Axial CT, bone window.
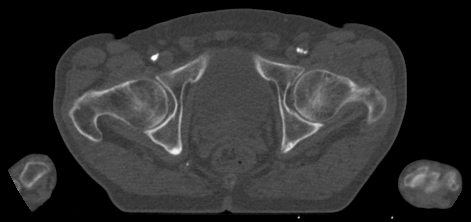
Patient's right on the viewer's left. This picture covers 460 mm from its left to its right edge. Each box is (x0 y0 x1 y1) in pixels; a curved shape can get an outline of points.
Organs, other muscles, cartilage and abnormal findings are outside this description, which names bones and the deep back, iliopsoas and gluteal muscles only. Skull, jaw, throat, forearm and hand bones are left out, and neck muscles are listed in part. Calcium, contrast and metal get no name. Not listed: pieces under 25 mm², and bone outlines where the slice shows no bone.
Pelvis.
The left hip bone around the acetabulum is at outline 252,54 303,68 303,76 286,89 287,105 290,108 295,106 323,125 289,152 281,153 282,119 278,91 271,81 262,78 255,70. Right acetabulum, superior pubic ramus and ischium: outline 207,51 212,56 203,75 183,91 181,152 170,155 144,133 147,126 166,117 175,107 172,94 155,81 156,76 186,65. Left femur at (293 68 387 124). The right femur is at (68 77 168 142). The left gluteus maximus is at (250 129 378 196). Right gluteus maximus at (84 143 206 196). The left iliopsoas is at (313 40 338 62). Right iliopsoas: (121 52 144 71).